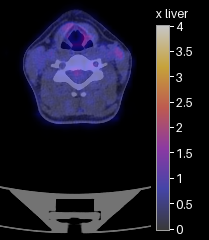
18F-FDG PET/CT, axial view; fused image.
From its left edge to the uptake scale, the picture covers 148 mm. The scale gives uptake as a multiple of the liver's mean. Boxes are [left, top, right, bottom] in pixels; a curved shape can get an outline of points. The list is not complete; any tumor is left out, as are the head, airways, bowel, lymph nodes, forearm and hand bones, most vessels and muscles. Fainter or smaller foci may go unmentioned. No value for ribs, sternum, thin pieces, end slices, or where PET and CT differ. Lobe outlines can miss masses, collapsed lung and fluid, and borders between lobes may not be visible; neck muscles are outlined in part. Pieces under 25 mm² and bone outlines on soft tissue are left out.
Middle of the neck.
Outlined structures:
- Cervical vertebra: outline 73,55 83,55 91,61 91,65 101,72 100,79 92,80 80,90 65,80 58,82 53,79 58,72 63,72 73,83 81,84 95,73 92,68 67,68 and [52, 60, 58, 66] and [96, 60, 106, 66]; mean uptake 0.7 times the liver's